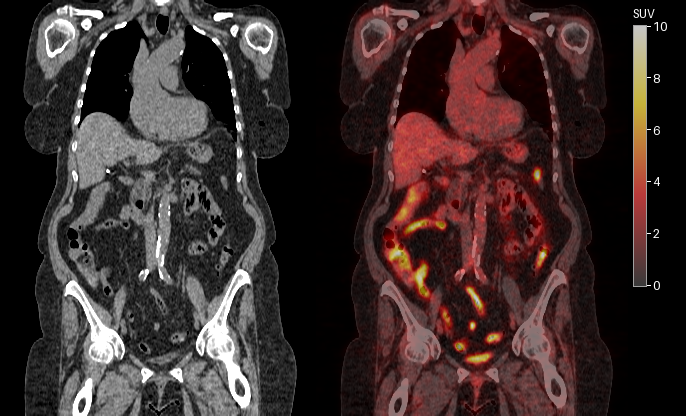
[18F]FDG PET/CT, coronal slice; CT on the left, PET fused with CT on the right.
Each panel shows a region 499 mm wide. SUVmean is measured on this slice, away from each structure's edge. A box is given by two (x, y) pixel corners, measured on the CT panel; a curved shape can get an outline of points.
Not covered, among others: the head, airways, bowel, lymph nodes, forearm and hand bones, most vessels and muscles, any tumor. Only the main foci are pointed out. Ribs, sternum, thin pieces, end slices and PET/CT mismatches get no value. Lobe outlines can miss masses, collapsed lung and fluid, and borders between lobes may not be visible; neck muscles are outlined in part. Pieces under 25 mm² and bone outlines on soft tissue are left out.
The plane lies in the middle of the trunk.
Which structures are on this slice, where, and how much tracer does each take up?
| Structure | Location | Uptake |
|---|---|---|
| urinary bladder | (148, 350)-(178, 364) | peak SUV 8.7 in this picture |
| liver | (76, 112)-(164, 188) | SUVmean about 3.1 |
| left lower lobe | (232, 133)-(235, 140) | - |
| right middle lobe | (80, 84)-(131, 119) | SUVmean about 0.5, well below the liver |
| left upper lobe | (182, 28)-(235, 132) | SUVmean about 0.7, well below the liver |
| right upper lobe | (86, 22)-(142, 87) | SUVmean about 0.5, well below the liver |
| pancreas | (130, 176)-(151, 200) and (183, 163)-(199, 173) | SUVmean about 1.7, below the liver |
| stomach | (186, 142)-(212, 162) | SUVmean about 2.7, similar to the liver |
| myocardium | outline (177, 96) (193, 96) (203, 101) (207, 112) (207, 126) (199, 136) (180, 138) (172, 132) (163, 112) (170, 116) (183, 133) (196, 133) (204, 125) (202, 109) (199, 105) (192, 100) (174, 102) (172, 97) | SUVmean about 1.6, below the liver |
| right atrium | (129, 92)-(160, 138) | SUVmean about 2.2, below the liver |
| left ventricle | (162, 99)-(203, 132) | SUVmean about 2.3, below the liver |
| right ventricle | (157, 112)-(179, 140) | SUVmean about 2.1, below the liver |
| aorta | (139, 39)-(184, 106) and (157, 186)-(170, 258) | SUVmean about 2.5, below the liver |
| left common iliac artery | (158, 259)-(170, 282) | SUVmean about 2.5, below the liver |
| left iliac artery | (193, 311)-(198, 319) | - |
| right iliac artery | (139, 268)-(149, 280) | - |
| right external iliac artery | (120, 319)-(123, 327) | - |
| left external iliac or femoral vein | (194, 320)-(199, 329) | - |
| right external iliac vein | (121, 326)-(126, 333) | - |
| right common iliac vein | (147, 262)-(150, 265) | - |
| inferior vena cava | (144, 210)-(154, 259) | - |
| portal and splenic vein | (141, 171)-(154, 179) and (124, 159)-(128, 164) and (178, 169)-(182, 173) | - |
| pulmonary artery | (158, 66)-(177, 89) | SUVmean about 2.4, below the liver |
| left gluteus medius | (239, 285)-(252, 327) | SUVmean about 1.0 |
| right gluteus medius | (63, 305)-(75, 342) | SUVmean about 1.1 |
| left gluteus minimus | outline (235, 296) (238, 298) (236, 321) (245, 334) (243, 340) (239, 332) (232, 327) (229, 319) (230, 304) | SUVmean about 0.8 |
| right gluteus minimus | (72, 298)-(87, 346) | SUVmean about 0.9 |
| left iliopsoas | (188, 277)-(231, 323) | SUVmean about 0.8 |
| right iliopsoas | (86, 290)-(123, 329) and (87, 365)-(98, 379) | SUVmean about 1.0 |
| left ilium and acetabulum | outline (237, 270) (246, 272) (249, 282) (239, 286) (231, 298) (225, 317) (226, 333) (214, 334) (208, 342) (206, 340) (203, 353) (200, 355) (196, 349) (197, 335) (218, 312) | SUVmean about 1.0 |
| left pubic bone | (169, 367)-(182, 381) | - |
| right ilium and acetabulum | outline (72, 279) (81, 289) (99, 321) (108, 330) (114, 330) (121, 339) (123, 343) (121, 359) (116, 357) (115, 350) (110, 349) (107, 344) (92, 340) (91, 324) (87, 319) (82, 304) (71, 293) (66, 293) (65, 295) (65, 287) | SUVmean about 1.0 |
| right pubic bone | (141, 367)-(152, 381) | - |
| left clavicle | (214, 13)-(230, 20) | - |
| right clavicle | (69, 7)-(101, 18) | SUVmean about 1.4 |
| left femur | (207, 334)-(249, 408) | SUVmean about 0.8 |
| right femur | (73, 379)-(91, 415) and (88, 341)-(112, 363) | SUVmean about 0.9 |
| left humerus | (244, 22)-(272, 53) | SUVmean about 0.7 |
| right humerus | (44, 19)-(74, 57) | SUVmean about 0.8 |
| left scapula | (230, 26)-(237, 35) | - |
| right scapula | (57, 6)-(67, 18) and (81, 17)-(90, 29) | SUVmean about 1.3 |
| vertebra | (155, 0)-(166, 1) | - |
| right ribs | (115, 22)-(126, 29) and (99, 34)-(106, 40) and (91, 51)-(93, 55) and (86, 67)-(90, 74) and (82, 84)-(85, 91) and (77, 101)-(81, 108) and (75, 116)-(79, 125) and (72, 142)-(76, 151) and (72, 171)-(76, 181) | - |
| left ribs | (193, 26)-(203, 35) and (212, 39)-(218, 44) and (223, 54)-(227, 61) and (228, 71)-(231, 78) and (230, 90)-(234, 96) and (235, 107)-(238, 113) and (236, 122)-(240, 130) and (237, 148)-(240, 156) and (237, 172)-(240, 181) | - |
There is increased uptake outside the named organs at (73, 244)-(94, 269), (96, 262)-(112, 297), (88, 219)-(111, 233), (80, 206)-(92, 220) and (221, 247)-(230, 265) (brightest of these: peak over SUV 10, where the scale ends). Uptake is also increased at (151, 287)-(166, 310) (peak over SUV 10, where the scale ends).